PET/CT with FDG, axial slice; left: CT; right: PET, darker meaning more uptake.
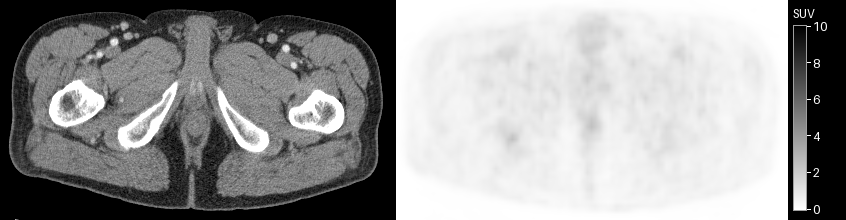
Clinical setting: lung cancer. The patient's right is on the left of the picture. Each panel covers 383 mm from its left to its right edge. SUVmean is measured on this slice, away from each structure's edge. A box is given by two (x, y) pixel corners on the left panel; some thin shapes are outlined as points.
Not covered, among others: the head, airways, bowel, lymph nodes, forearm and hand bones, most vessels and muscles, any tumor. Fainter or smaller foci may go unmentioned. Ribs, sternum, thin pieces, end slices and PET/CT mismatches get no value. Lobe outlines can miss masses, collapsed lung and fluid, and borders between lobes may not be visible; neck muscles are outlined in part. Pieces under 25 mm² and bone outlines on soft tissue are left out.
The slice passes through the pelvis.
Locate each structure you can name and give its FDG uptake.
Left gluteus maximus, (220, 142)-(355, 194), SUVmean about 0.5. Right gluteus maximus, (33, 133)-(166, 188), SUVmean about 0.6. Left iliopsoas: (304, 79)-(312, 86). Right iliopsoas: (79, 65)-(98, 81). Left inferior pubic (ischiopubic) ramus and ischium outline (217, 87) (242, 118) (267, 133) (264, 149) (248, 151) (237, 143) (220, 109): SUVmean about 0.8. The right inferior pubic (ischiopubic) ramus and ischium are at outline (174, 82) (175, 95) (150, 140) (144, 145) (125, 148) (119, 141) (120, 127) (158, 104), SUVmean about 0.8. Left femur (289, 90)-(344, 133): SUVmean about 0.6. Right femur (49, 80)-(103, 127): SUVmean about 0.6.